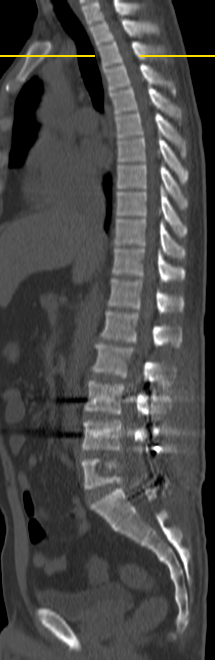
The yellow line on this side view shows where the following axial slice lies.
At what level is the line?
Level: T3.
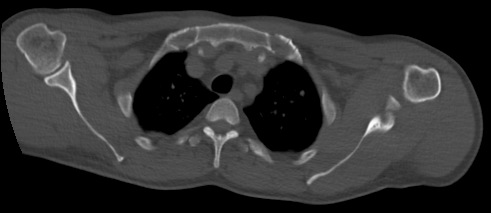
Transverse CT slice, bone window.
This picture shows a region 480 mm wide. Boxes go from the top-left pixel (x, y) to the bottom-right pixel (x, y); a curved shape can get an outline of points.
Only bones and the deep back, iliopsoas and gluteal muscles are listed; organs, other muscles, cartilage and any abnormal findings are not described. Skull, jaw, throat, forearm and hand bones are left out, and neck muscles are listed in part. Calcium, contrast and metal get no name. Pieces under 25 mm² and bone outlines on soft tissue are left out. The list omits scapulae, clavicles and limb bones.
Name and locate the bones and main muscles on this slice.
On this slice:
- T3 vertebra: (206, 99) to (238, 124) and outline (204, 128) (211, 130) (216, 136) (237, 133) (237, 136) (227, 139) (221, 145) (217, 167) (213, 165) (215, 145) (213, 140) (202, 130)
- Part of T4: (189, 136) to (198, 146) and (241, 145) to (248, 150)
- Left 1st rib: (280, 35) to (302, 64)
- Left 2nd rib: (321, 92) to (334, 124)
- Left 3rd rib: (294, 149) to (316, 164)
- Left 4th rib: (257, 148) to (270, 159)
- Right 1st rib: outline (183, 29) (187, 30) (182, 34) (182, 42) (179, 43) (177, 37) (174, 40) (179, 48) (167, 50) (155, 64) (149, 67) (152, 57) (163, 47) (166, 38)
- Right 2nd rib: (118, 94) to (131, 116)
- Right 3rd rib: (135, 137) to (154, 148)
- Right 4th rib: (180, 131) to (189, 142)
- Sternum: (196, 23) to (269, 50)
- Left deep back muscles: (223, 143) to (253, 173)
- Right deep back muscles: (181, 140) to (211, 168)